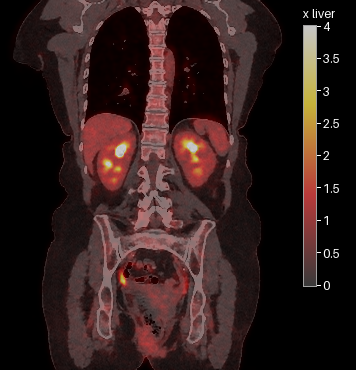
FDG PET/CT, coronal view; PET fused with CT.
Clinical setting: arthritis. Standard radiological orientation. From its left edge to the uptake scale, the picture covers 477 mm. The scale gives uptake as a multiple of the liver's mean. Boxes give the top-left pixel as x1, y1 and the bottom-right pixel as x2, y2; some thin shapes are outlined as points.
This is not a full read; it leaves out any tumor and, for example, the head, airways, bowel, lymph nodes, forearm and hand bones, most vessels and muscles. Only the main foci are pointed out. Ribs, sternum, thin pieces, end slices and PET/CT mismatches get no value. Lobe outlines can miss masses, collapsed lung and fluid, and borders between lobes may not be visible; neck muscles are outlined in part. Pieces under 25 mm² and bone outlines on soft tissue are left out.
The plane lies in the back part of the trunk.
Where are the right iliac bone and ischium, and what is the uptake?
At x1=93 y1=214 x2=120 y2=338; about 0.4 x liver.
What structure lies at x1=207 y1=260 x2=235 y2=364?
Left gluteus maximus, about 0.2 x liver.
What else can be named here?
Aorta: x1=165 y1=51 x2=174 y2=85
Left scapula: outline 205,0 220,0 218,2 218,5 227,14 227,23 234,29 232,34 230,34 228,31 226,15 224,12 219,9 219,7 212,1
Right scapula: outline 79,0 85,0 86,1 90,1 91,2 92,2 93,1 97,1 98,0 99,1 100,0 103,0 102,1 99,1 98,2 98,3 92,3 90,5 89,5 87,7 87,8 86,9 85,9 84,10 84,11 83,12 83,14 82,14 81,15 81,23 82,24 83,24 83,26 82,26 81,27 81,31 76,31 73,28 73,25 78,25 81,23 81,15 82,14 82,9 83,9 84,8 84,5 83,4 82,4 82,2 81,1 79,1
Right gluteus maximus: x1=68 y1=251 x2=92 y2=364; about 0.3 x liver
Lower lobe of the left lung: x1=166 y1=36 x2=226 y2=129; about 0.2 x liver
Right ribs: x1=137 y1=7 x2=139 y2=11 and x1=144 y1=20 x2=147 y2=24 and x1=96 y1=21 x2=102 y2=29 and x1=89 y1=37 x2=93 y2=45 and x1=84 y1=54 x2=88 y2=61 and x1=84 y1=69 x2=88 y2=76 and x1=82 y1=84 x2=86 y2=91 and x1=84 y1=100 x2=86 y2=109 and x1=81 y1=119 x2=83 y2=128 and x1=79 y1=142 x2=81 y2=150 and x1=84 y1=166 x2=85 y2=173
Left paraspinal muscles: x1=170 y1=189 x2=179 y2=199 and x1=158 y1=0 x2=172 y2=4 and x1=176 y1=206 x2=180 y2=210
Left gluteus medius: x1=205 y1=231 x2=220 y2=289; about 0.2 x liver
Upper lobe of the left lung: x1=167 y1=6 x2=219 y2=46; about 0.1 x liver
Upper lobe of the right lung: x1=89 y1=6 x2=147 y2=70; about 0.1 x liver
Left kidney: x1=173 y1=130 x2=216 y2=185; about 1.4 x liver
Left ribs: x1=172 y1=5 x2=180 y2=10 and x1=200 y1=10 x2=210 y2=19 and x1=165 y1=17 x2=168 y2=24 and x1=214 y1=27 x2=219 y2=34 and x1=220 y1=42 x2=224 y2=53 and x1=223 y1=59 x2=226 y2=66 and x1=223 y1=75 x2=226 y2=84 and x1=223 y1=94 x2=226 y2=103 and x1=227 y1=114 x2=229 y2=123 and x1=229 y1=135 x2=232 y2=143 and x1=227 y1=159 x2=228 y2=165
Left iliac bone and ischium: x1=184 y1=219 x2=215 y2=343; about 0.4 x liver
Right gluteus medius: x1=89 y1=222 x2=102 y2=270; about 0.2 x liver
Lower lobe of the right lung: x1=85 y1=44 x2=149 y2=129; about 0.2 x liver
Right psoas muscle: x1=128 y1=156 x2=137 y2=184
Sacrum: x1=118 y1=231 x2=190 y2=260; about 0.5 x liver
Vertebrae (parts of 16 levels): x1=148 y1=0 x2=160 y2=6 and x1=158 y1=5 x2=169 y2=13 and x1=142 y1=7 x2=152 y2=13 and x1=148 y1=17 x2=164 y2=31 and x1=148 y1=32 x2=164 y2=44 and x1=149 y1=46 x2=164 y2=58 and x1=149 y1=59 x2=163 y2=69 and x1=148 y1=71 x2=164 y2=81 and x1=148 y1=84 x2=165 y2=95 and x1=145 y1=96 x2=166 y2=109 and x1=144 y1=111 x2=167 y2=125 and x1=140 y1=127 x2=167 y2=144 and x1=140 y1=145 x2=164 y2=159 and x1=156 y1=164 x2=174 y2=189 and x1=137 y1=166 x2=148 y2=189 and x1=163 y1=181 x2=169 y2=189 and outline 140,182 144,182 143,184 143,191 145,195 147,196 149,194 149,192 150,190 155,190 157,191 157,195 158,196 162,196 163,197 165,197 165,200 166,201 166,204 165,206 162,206 160,204 159,204 159,202 158,200 156,199 156,197 155,196 153,196 152,198 150,199 149,201 149,203 146,206 146,208 144,208 144,207 142,206 142,199 144,198 144,192 141,190 139,191 137,189 137,187 140,185 and x1=128 y1=189 x2=132 y2=193 and outline 168,197 171,200 171,204 167,207 166,210 169,211 164,218 155,209 150,212 147,218 144,218 142,211 149,209 152,205 157,205 163,210 165,209 and x1=137 y1=200 x2=141 y2=205 and x1=130 y1=210 x2=147 y2=225 and x1=162 y1=212 x2=182 y2=226 and x1=150 y1=229 x2=160 y2=230; about 0.7 x liver
Liver: x1=84 y1=112 x2=130 y2=170; here 1.0 times the whole liver's mean
Right kidney: x1=96 y1=131 x2=135 y2=189; about 1.7 x liver
Spleen: x1=193 y1=119 x2=228 y2=155; about 0.9 x liver
Right paraspinal muscles: x1=138 y1=0 x2=150 y2=5
Increased uptake in or close to the left kidney lies at x1=182 y1=139 x2=201 y2=161 and x1=194 y1=169 x2=199 y2=173; brightest of these: peak above the display maximum of 4 x liver. Increased uptake in or close to the right kidney lies at x1=103 y1=159 x2=111 y2=170, x1=114 y1=141 x2=128 y2=156 and x1=114 y1=166 x2=120 y2=170; brightest of these: peak above the display maximum of 4 x liver.
There is increased uptake outside the named organs at x1=120 y1=274 x2=124 y2=284 (up to 3.3 x liver).